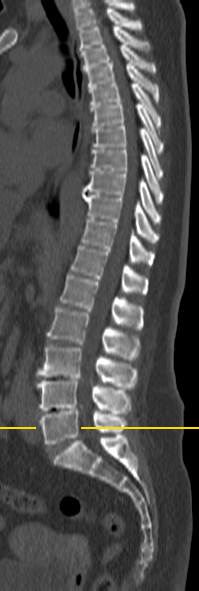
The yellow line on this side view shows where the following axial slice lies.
The line runs through the body of L5.
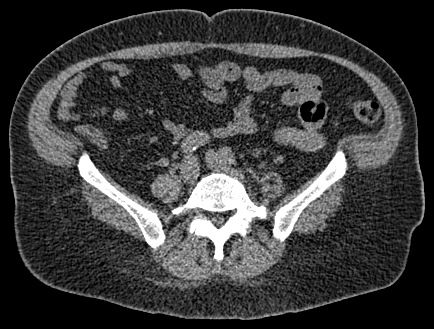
Transverse CT slice, soft-tissue window.
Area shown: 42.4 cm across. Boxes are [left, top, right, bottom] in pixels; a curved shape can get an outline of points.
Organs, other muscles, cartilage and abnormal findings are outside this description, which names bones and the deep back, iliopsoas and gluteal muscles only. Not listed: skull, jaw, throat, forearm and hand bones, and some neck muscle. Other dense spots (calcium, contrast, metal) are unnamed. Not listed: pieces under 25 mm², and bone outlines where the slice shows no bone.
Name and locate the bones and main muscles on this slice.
L5 vertebra: outline 212,174 223,174 242,185 248,200 263,207 265,213 265,217 257,215 250,220 238,215 237,224 245,234 237,230 232,232 223,241 222,257 219,258 215,257 214,241 195,231 203,222 220,230 237,215 238,208 209,210 191,204 180,212 174,210 185,207 201,179. Left ilium at outline 338,150 342,150 345,156 345,173 304,207 290,234 282,241 278,240 272,232 275,214 320,177. Right ilium: outline 83,153 88,154 91,163 112,187 156,213 165,236 156,249 147,243 137,221 119,203 81,175 78,159. Left deep back muscles: [226, 235, 277, 277]. Right deep back muscles at [161, 231, 213, 278]. Left gluteus medius: [295, 187, 343, 234]. The right gluteus medius is at [81, 187, 139, 238]. Left psoas: [257, 173, 282, 197]. Right psoas: [152, 174, 180, 200]. Right iliacus: [130, 194, 145, 203].